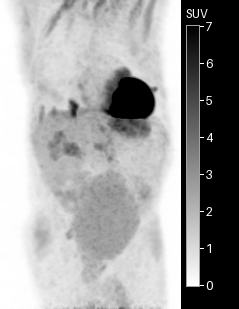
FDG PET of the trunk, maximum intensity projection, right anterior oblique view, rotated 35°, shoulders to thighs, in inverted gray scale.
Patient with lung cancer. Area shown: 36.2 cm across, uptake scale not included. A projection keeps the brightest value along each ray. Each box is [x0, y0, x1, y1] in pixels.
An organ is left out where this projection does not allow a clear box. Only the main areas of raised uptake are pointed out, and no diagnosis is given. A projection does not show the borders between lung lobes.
[{"structure": "heart", "location": "[71, 64, 157, 119]", "uptake": "peak above SUV 7, the top of the scale"}, {"structure": "liver", "location": "[31, 106, 133, 195]", "uptake": "projected value about SUV 2.2"}, {"structure": "stomach", "location": "[91, 105, 154, 153]", "uptake": "peak above SUV 7, the top of the scale"}, {"structure": "right kidney", "location": "[39, 122, 75, 165]", "uptake": "peak SUV 4.5 in this picture"}, {"structure": "urinary bladder", "location": "[68, 227, 120, 261]", "uptake": "peak SUV 3.1 in this picture"}]
There is a focus of increased uptake in the chest, right of the midline (peak SUV 6.4 in this picture), at [67, 98, 80, 118]. Increased uptake at the levels from the lower neck down to the chest, right of the midline covers [47, 0, 77, 32] (peak SUV 4.3 in this picture). There is a focus of increased uptake in the lower neck, left of the midline (peak SUV 4.2 in this picture), at [92, 0, 107, 18]. There is a focus of increased uptake in the lower neck, left of the midline (peak SUV 3.3 in this picture), at [129, 0, 142, 20]. A focus of increased uptake lies in the lower neck, left of the midline, at [114, 0, 120, 5]; peak SUV 3.2 in this picture. There is a focus of increased uptake in the lower neck, right of the midline (peak SUV 3.1 in this picture), at [81, 0, 88, 9].